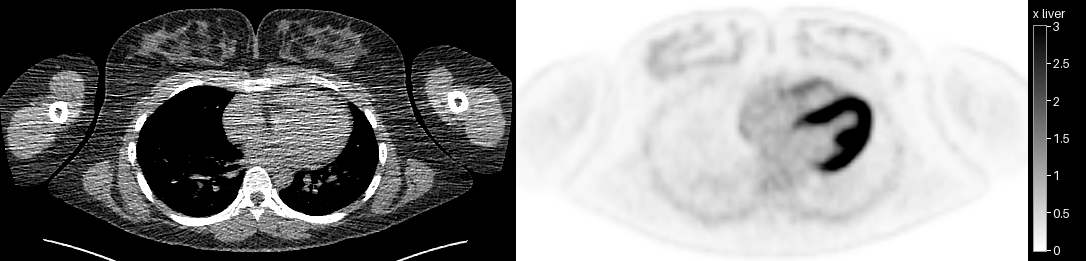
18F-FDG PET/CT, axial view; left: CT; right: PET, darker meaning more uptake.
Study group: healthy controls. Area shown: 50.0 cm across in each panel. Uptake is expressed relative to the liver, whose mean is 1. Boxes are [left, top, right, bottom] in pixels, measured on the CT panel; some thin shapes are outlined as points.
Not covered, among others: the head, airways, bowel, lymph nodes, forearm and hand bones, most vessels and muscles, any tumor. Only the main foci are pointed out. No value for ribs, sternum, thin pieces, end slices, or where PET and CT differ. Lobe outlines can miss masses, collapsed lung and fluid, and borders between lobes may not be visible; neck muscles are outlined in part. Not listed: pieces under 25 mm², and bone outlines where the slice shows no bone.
The slice passes through the chest.
Anatomy and uptake:
Left lower lobe: [279, 160, 377, 216]; mean uptake 0.4 times the liver's
Right lower lobe: [136, 131, 243, 217]; mean uptake 0.4 times the liver's
Right middle lobe: [141, 86, 232, 146]; mean uptake 0.3 times the liver's
Left upper lobe: [336, 103, 378, 162]; mean uptake 0.4 times the liver's
Myocardium: outline 326,102 347,110 350,134 342,149 330,160 309,164 304,158 327,152 337,140 341,131 340,116 333,111 323,111 299,121 281,121 308,105; over 3 x liver, where the scale ends
Left atrium: [246, 138, 303, 164]; mean uptake 0.8 times the liver's
Right atrium: [223, 98, 263, 141]; mean uptake 0.8 times the liver's
Left ventricle: [278, 112, 340, 157]; mean uptake 1.6 times the liver's
Right ventricle: [268, 87, 330, 121]; mean uptake 1.0 times the liver's
Aorta: [273, 169, 294, 188]; mean uptake 0.8 times the liver's
Left deep back muscles: [261, 212, 300, 234]; mean uptake 0.3 times the liver's
Right deep back muscles: [218, 212, 253, 234]; mean uptake 0.3 times the liver's
Left humerus: [447, 91, 468, 112]; mean uptake 0.2 times the liver's
Right humerus: [49, 101, 67, 122]; mean uptake 0.3 times the liver's
Sternum: [242, 78, 271, 90]
Vertebrae (parts of two levels): outline 254,167 267,173 270,198 282,215 270,206 261,205 264,193 260,189 248,196 253,205 241,206 234,214 244,198 244,176 and [252, 210, 262, 218]; mean uptake 0.9 times the liver's
Right ribs: [171, 81, 199, 95] and [135, 115, 145, 129] and [129, 144, 134, 161] and [138, 175, 151, 200] and outline 240,190 243,193 240,202 232,213 222,220 198,225 180,223 172,217 203,219 217,215 230,206
Left ribs: [312, 76, 336, 89] and [365, 110, 376, 126] and [380, 144, 385, 161] and [365, 176, 379, 200] and outline 273,189 288,208 302,215 344,214 337,220 320,223 286,215 272,198